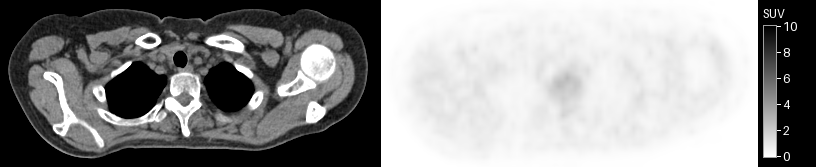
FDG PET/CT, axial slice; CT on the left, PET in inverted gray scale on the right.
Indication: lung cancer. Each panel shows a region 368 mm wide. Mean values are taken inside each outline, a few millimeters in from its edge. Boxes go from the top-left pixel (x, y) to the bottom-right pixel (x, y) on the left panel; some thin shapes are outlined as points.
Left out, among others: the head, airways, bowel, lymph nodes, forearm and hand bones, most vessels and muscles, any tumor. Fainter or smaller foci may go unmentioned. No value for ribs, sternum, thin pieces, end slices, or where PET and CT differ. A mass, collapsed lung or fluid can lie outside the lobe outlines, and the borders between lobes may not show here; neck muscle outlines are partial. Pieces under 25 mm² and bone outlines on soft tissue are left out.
Lower neck and top of the chest.
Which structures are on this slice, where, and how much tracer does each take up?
The left upper lobe is at (207, 63) to (253, 110), SUVmean 0.4. The right upper lobe is at (106, 63) to (165, 117), SUVmean 0.4. The left thyroid lobe is at (181, 45) to (195, 55). The right thyroid lobe is at (165, 45) to (180, 58). Left deep back muscles (190, 112) to (214, 131): SUVmean 0.7. The right deep back muscles are at (152, 114) to (179, 133), SUVmean 0.6. Left clavicle, (207, 35) to (243, 52), SUVmean 0.4. Right clavicle (135, 33) to (160, 47): SUVmean 0.5. The left humerus is at (300, 44) to (336, 82), SUVmean 0.4. The left scapula is at (278, 70) to (317, 95) and (306, 102) to (326, 122), SUVmean 0.7. Right scapula outline (46, 72) (55, 72) (61, 77) (68, 105) (78, 118) (95, 129) (103, 146) (78, 122) (64, 134) (54, 130) (54, 125) (62, 120) (62, 110) (55, 85) (44, 77): SUVmean 0.9. Vertebrae (parts of two levels) (165, 73) to (201, 136) and (156, 111) to (164, 121): SUVmean 2.0. The right ribs are at (112, 61) to (131, 77) and (93, 87) to (105, 100) and outline (162, 102) (154, 119) (131, 125) (110, 122) (98, 111) (102, 109) (123, 120) (134, 120) (147, 114). Left ribs at (235, 66) to (253, 77) and (249, 92) to (262, 108).